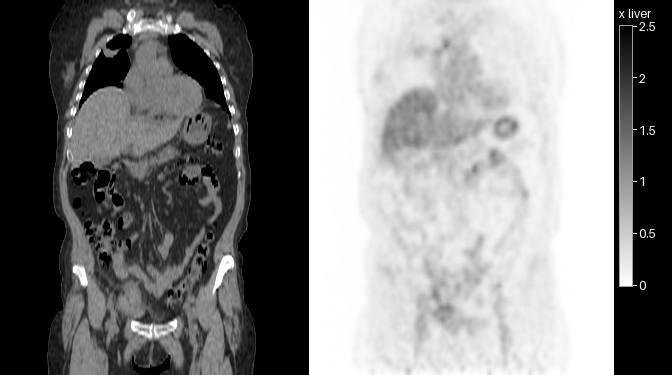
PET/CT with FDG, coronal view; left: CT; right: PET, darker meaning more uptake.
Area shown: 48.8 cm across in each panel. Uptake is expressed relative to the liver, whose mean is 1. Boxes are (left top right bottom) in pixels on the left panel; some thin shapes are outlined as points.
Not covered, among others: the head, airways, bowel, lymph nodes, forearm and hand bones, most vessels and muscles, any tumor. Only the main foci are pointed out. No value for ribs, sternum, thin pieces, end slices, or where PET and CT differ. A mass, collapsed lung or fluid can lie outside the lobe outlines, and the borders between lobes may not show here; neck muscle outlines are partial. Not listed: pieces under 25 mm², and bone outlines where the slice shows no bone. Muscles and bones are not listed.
The plane lies in the middle of the trunk.
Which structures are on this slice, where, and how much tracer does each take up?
Gallbladder, (91 156 111 168), about 0.5 x liver. Liver (71 87 180 168): mean uptake on this slice 1.0 times the whole liver's mean. Lower lobe of the left lung: outline 211,97 224,97 225,105 227,106 230,115 226,108 222,108 220,102 216,102 216,100 211,99. Lower lobe of the right lung: outline 105,81 115,81 115,83 106,83 105,86 97,86 96,90 92,90 91,93 80,102 85,90 85,84 104,84. Middle lobe of the right lung, (86 62 128 86), about 0.2 x liver. The upper lobe of the left lung is at (169 34 224 99), about 0.2 x liver. Upper lobe of the right lung at (92 34 131 68). Pancreas, outline 165,150 177,150 180,155 176,155 175,158 169,158 168,161 162,161 161,165 158,165 158,162 155,161 154,165 148,165 145,171 141,171 137,177 132,177 129,171 129,166 132,165 132,162 152,159 153,156 158,156 159,153 164,153, about 0.5 x liver. Stomach with its contents, (181 112 211 143), about 0.9 x liver. Heart muscle, outline 170,75 187,75 188,78 193,78 199,84 202,91 202,102 199,108 193,112 193,115 168,115 168,112 162,108 157,91 164,91 166,99 173,109 193,109 197,102 197,91 189,80 176,80 170,86 166,86 165,78 169,78, about 0.4 x liver. Right atrium (124 69 151 111): about 0.7 x liver. Left ventricle (158 81 196 108): about 0.7 x liver. Right ventricle at (150 91 164 115). Aorta, (136 41 158 83), about 0.7 x liver. Left external iliac or femoral artery at (187 294 194 302). Right external iliac or femoral artery at (108 300 112 308). Right femoral artery at (106 322 109 330). Left external iliac or femoral vein: (184 300 194 330). Right external iliac or femoral vein: (110 306 116 330). The portal or splenic vein is at (123 147 127 152). Pulmonary trunk (157 56 171 77): about 0.7 x liver.